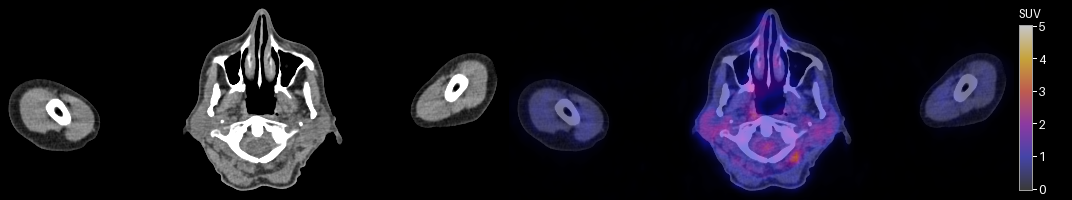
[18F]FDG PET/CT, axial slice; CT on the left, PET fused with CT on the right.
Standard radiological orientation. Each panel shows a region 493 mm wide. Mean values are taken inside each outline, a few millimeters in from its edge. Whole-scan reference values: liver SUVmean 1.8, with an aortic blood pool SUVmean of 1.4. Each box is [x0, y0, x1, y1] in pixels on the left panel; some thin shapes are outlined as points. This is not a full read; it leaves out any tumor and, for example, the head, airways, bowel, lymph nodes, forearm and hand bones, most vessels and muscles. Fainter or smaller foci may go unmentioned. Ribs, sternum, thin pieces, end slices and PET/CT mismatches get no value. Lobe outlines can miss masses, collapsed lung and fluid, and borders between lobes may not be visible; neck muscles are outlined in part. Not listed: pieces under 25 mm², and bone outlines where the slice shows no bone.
Level of the upper cervical spine.
[{"structure": "left humerus", "location": "[445, 73, 468, 101]", "uptake": "SUVmean 0.4"}, {"structure": "right humerus", "location": "[46, 99, 70, 125]", "uptake": "SUVmean 0.5"}, {"structure": "cervical vertebrae (parts of two levels)", "location": "outline 254,116 284,123 286,134 296,131 284,140 284,147 268,161 243,158 227,141 211,135 217,129 222,136 227,136 232,123 244,122 and [252, 123, 262, 135]", "uptake": "SUVmean 1.4"}]
A focus of increased uptake lies at the level of the upper neck, left of the midline, beside the spine, at [282, 152, 289, 161]; peak SUV 3.3 in this picture.